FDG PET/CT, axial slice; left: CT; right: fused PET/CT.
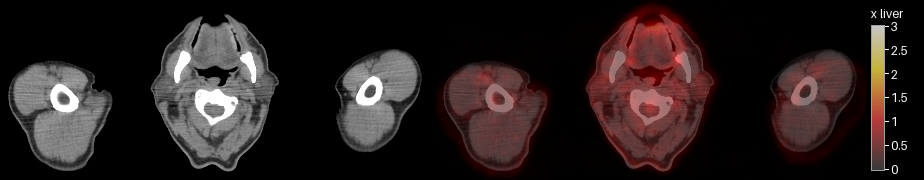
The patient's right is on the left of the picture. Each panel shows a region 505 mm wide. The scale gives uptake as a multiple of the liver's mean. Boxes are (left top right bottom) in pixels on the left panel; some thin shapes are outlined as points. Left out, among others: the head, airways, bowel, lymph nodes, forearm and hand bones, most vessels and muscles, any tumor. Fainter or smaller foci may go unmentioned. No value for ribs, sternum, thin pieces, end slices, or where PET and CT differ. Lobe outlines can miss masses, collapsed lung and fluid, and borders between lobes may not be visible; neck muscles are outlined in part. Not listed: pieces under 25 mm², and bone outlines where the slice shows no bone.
Level of the upper cervical spine.
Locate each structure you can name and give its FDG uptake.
| Structure | Location | Uptake |
|---|---|---|
| left humerus | (356 76 381 105) | mean uptake 0.3 times the liver's |
| right humerus | (51 84 77 111) | mean uptake 0.4 times the liver's |
| cervical vertebra | (195 90 237 124) | mean uptake 0.6 times the liver's |